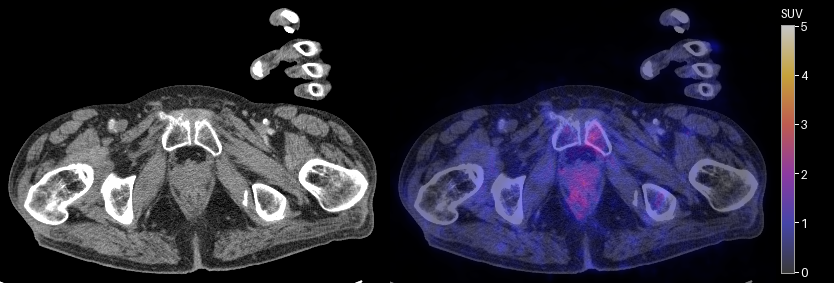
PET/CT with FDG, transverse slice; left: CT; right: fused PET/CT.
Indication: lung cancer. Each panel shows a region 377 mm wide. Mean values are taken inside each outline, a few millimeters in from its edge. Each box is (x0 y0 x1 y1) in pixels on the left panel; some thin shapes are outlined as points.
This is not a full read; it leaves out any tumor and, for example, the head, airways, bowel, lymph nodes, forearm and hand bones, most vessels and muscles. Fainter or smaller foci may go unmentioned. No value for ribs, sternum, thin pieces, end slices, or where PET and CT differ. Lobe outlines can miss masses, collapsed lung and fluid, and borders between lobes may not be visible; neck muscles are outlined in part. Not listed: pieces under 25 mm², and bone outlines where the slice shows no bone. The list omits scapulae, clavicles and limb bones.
Pelvic level.
Structures:
Right iliac or femoral artery: (109 120 114 127)
Left gluteus maximus: (216 219 349 258); SUVmean about 0.5
Right gluteus maximus: (48 225 175 262); SUVmean about 0.6
Left iliopsoas: (286 134 311 158); SUVmean about 0.6
Right iliopsoas: (70 129 100 151); SUVmean about 0.6
Left hip bone: (252 183 286 221) and (195 117 220 156); SUVmean about 1.1
Right hip bone: (101 176 135 224) and (159 112 189 150); SUVmean about 0.9